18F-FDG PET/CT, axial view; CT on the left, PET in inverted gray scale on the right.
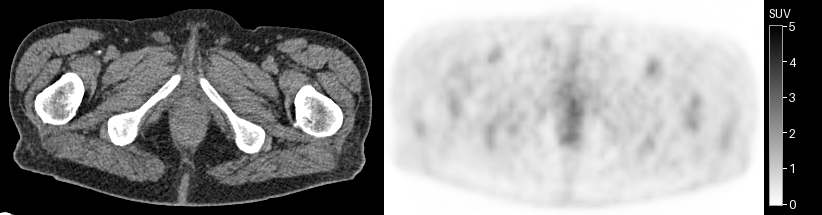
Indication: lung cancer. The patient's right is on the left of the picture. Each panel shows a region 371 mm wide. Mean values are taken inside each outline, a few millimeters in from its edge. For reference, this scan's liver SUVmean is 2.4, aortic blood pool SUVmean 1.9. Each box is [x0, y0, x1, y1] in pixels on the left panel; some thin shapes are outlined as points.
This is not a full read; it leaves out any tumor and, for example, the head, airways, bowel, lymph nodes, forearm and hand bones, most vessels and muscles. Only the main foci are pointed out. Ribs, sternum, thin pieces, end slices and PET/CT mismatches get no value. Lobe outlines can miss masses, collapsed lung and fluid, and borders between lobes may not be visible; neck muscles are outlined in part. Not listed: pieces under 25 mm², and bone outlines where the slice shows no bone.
Pelvis.
Left gluteus maximus [212, 144, 334, 183]: mean SUV 0.7. The right gluteus maximus is at [44, 130, 162, 180], mean SUV 0.6. Left iliopsoas muscle, [281, 70, 306, 91], mean SUV 0.8. Right iliopsoas muscle [72, 55, 99, 77]: mean SUV 0.9. Left ischiopubic ramus and ischium outline 200,78 216,90 238,118 263,130 262,145 257,151 246,152 237,145 234,130 204,91: mean SUV 0.9. Right ischiopubic ramus and ischium outline 175,75 179,75 176,86 143,113 133,140 125,145 113,143 107,128 109,119 140,109: mean SUV 1.1. The left femur is at [294, 85, 342, 136], mean SUV 1.0. The right femur is at [35, 73, 83, 124], mean SUV 0.9.